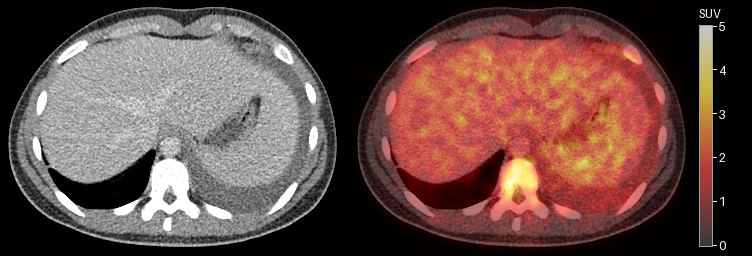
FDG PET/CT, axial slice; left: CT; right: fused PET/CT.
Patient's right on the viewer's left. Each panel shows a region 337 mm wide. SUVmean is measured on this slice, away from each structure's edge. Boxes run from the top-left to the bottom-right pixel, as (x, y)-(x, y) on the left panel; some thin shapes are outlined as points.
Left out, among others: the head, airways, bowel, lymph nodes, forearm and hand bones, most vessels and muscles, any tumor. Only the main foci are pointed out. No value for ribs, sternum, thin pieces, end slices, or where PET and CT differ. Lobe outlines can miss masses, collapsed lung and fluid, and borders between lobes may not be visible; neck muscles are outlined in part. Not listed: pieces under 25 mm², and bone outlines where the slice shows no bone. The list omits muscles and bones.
Lower chest and upper abdomen.
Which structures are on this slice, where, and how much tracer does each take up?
Liver, (40, 36)-(272, 183), mean SUV 2.0. The lower lobe of the right lung is at outline (153, 151) (155, 155) (147, 183) (141, 193) (129, 203) (107, 209) (74, 203) (57, 186) (49, 172) (55, 171) (74, 184) (101, 185) (104, 188) (122, 179), mean SUV 0.6, well below the liver. Spleen, (199, 79)-(298, 186), mean SUV 2.3, above the liver. Stomach with its contents (199, 102)-(253, 153): mean SUV 2.1, similar to the liver. The aorta is at (160, 137)-(181, 155), mean SUV 1.6, below the liver. The IVC is at (137, 128)-(155, 146), mean SUV 1.5, below the liver.